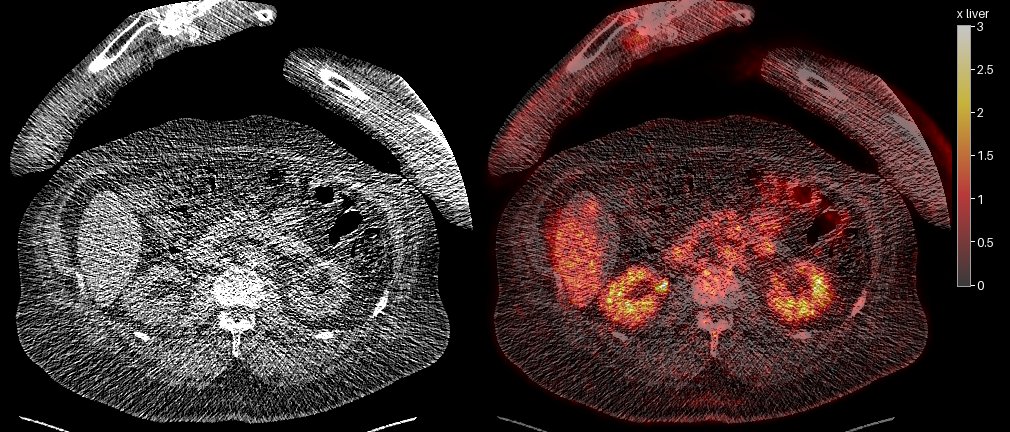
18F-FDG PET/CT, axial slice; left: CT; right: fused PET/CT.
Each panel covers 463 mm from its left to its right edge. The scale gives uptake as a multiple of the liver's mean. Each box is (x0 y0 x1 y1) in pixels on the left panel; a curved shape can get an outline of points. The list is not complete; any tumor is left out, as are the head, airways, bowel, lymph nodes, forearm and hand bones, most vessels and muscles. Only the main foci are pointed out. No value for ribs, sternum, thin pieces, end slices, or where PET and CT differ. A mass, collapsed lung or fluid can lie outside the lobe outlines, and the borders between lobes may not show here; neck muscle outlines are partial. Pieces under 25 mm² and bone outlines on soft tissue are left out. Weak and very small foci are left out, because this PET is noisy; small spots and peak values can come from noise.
Abdomen.
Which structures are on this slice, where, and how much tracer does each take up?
[{"structure": "gallbladder", "location": "(120 184 177 241)", "uptake": "mean uptake 0.2 times the liver's"}, {"structure": "left kidney", "location": "(286 260 348 318)", "uptake": "mean uptake 1.5 times the liver's"}, {"structure": "right kidney", "location": "(121 267 179 322)", "uptake": "mean uptake 1.6 times the liver's"}, {"structure": "liver", "location": "(77 191 142 307)", "uptake": "mean uptake on this slice 0.9 times the whole liver's mean"}, {"structure": "pancreas", "location": "(204 217 239 242)", "uptake": "mean uptake 0.8 times the liver's"}, {"structure": "spleen", "location": "(352 305 362 312)"}, {"structure": "aorta", "location": "(237 245 259 267)", "uptake": "mean uptake 1.1 times the liver's"}, {"structure": "inferior vena cava", "location": "(203 253 219 266)"}, {"structure": "left deep back muscles", "location": "(244 327 318 379)", "uptake": "mean uptake 0.2 times the liver's"}, {"structure": "right deep back muscles", "location": "(162 329 229 379)", "uptake": "mean uptake 0.2 times the liver's"}, {"structure": "left psoas", "location": "(265 283 280 313)"}, {"structure": "right psoas", "location": "(193 278 210 313)", "uptake": "mean uptake 0.2 times the liver's"}, {"structure": "vertebrae (parts of two levels)", "location": "(215 269 260 306) and (219 312 224 326) and (224 320 249 354)", "uptake": "mean uptake 1.0 times the liver's"}, {"structure": "right rib", "location": "(135 332 147 339)"}, {"structure": "left ribs", "location": "(374 290 386 316) and (315 332 332 338)"}]
Increased uptake in or close to the left kidney lies at (310 300 315 305), (323 302 327 312) and (336 275 346 294); brightest of these: peak uptake 2.8 times the liver's mean. Increased uptake in or close to the right kidney lies at (139 291 143 295), (147 301 155 311) and (178 281 189 290); brightest of these: peak above 3 times the liver's mean, the top of the scale.